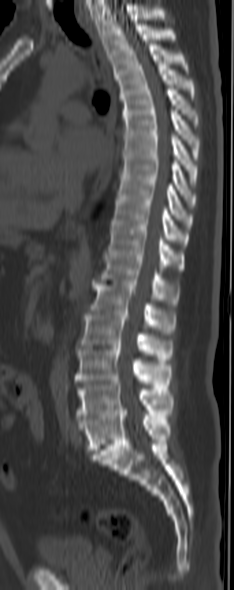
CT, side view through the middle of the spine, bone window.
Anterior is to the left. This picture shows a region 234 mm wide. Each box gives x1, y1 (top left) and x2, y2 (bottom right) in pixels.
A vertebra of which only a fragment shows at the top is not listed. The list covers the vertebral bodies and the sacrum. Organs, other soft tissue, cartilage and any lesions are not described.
The vertebral bodies shown are:
C7: x1=88 y1=0 x2=106 y2=19 (only partly shown)
T1: x1=96 y1=14 x2=117 y2=34
T2: x1=104 y1=33 x2=126 y2=54
T3: x1=111 y1=50 x2=137 y2=74
T4: x1=118 y1=70 x2=147 y2=94
T5: x1=123 y1=93 x2=152 y2=114
T6: x1=125 y1=115 x2=156 y2=134
T7: x1=125 y1=135 x2=156 y2=154
T8: x1=125 y1=160 x2=158 y2=179
T9: x1=119 y1=178 x2=154 y2=200
T10: x1=114 y1=205 x2=150 y2=229
T11: x1=109 y1=230 x2=144 y2=255
T12: x1=104 y1=260 x2=140 y2=284
L1: x1=94 y1=285 x2=133 y2=314
L2: x1=83 y1=315 x2=122 y2=345
L3: x1=79 y1=350 x2=118 y2=379
L4: x1=81 y1=385 x2=121 y2=414
L5: x1=79 y1=415 x2=122 y2=449
Sacrum and coccyx: x1=93 y1=435 x2=192 y2=574